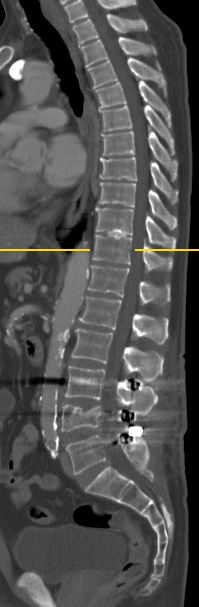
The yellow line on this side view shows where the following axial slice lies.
The line runs through the body of T11.
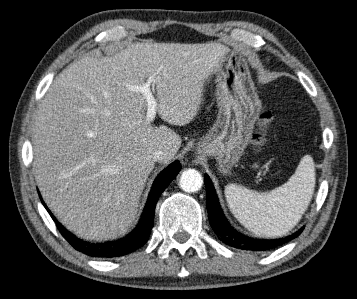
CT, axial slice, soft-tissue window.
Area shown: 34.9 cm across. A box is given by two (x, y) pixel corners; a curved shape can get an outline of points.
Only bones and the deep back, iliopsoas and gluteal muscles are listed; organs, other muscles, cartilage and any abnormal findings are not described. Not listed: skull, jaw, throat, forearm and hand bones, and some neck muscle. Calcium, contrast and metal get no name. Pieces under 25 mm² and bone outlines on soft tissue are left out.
Anatomy:
- Part of T10: (182, 269)-(187, 275)
- T11 vertebra: (159, 194)-(205, 258)
- Left 7th rib: (297, 71)-(315, 94)
- Left 8th rib: (323, 128)-(332, 145)
- Left 9th rib: (317, 180)-(327, 207)
- Left 10th rib: (262, 243)-(295, 262)
- Left 11th rib: (201, 231)-(231, 256)
- Right 7th rib: (37, 74)-(53, 96)
- Right 8th rib: (23, 140)-(31, 164)
- Right 9th rib: (39, 203)-(56, 235)
- Right 10th rib: (88, 260)-(116, 270)
- Right 11th rib: (146, 232)-(160, 251)
- Left deep back muscles: (188, 254)-(248, 273)
- Right deep back muscles: (125, 254)-(178, 275)